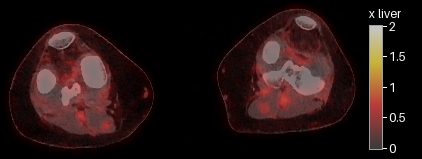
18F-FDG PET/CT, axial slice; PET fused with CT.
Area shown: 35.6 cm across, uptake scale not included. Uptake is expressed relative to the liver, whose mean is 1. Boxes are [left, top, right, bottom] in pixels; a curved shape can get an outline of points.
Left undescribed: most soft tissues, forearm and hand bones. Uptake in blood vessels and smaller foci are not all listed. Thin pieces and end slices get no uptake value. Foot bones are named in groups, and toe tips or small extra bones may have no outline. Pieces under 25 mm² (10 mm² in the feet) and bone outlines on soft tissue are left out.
Knee region.
Outlined structures:
- Left femur: [262, 39, 282, 63]
- Right femur: [79, 55, 106, 89] and [38, 67, 58, 95]; mean uptake 0.1 times the liver's
- Left patella: [296, 15, 316, 29]
- Right patella: [48, 32, 75, 47]; mean uptake 0.1 times the liver's
- Left tibia: [262, 56, 327, 94]; mean uptake 0.1 times the liver's
- Right tibia: [47, 81, 96, 107]